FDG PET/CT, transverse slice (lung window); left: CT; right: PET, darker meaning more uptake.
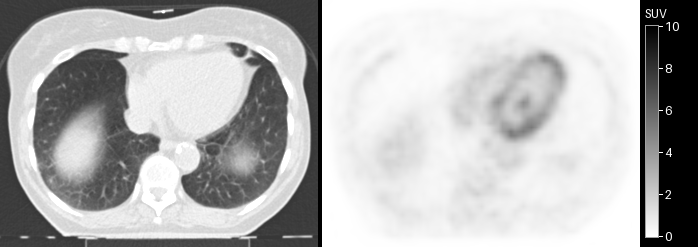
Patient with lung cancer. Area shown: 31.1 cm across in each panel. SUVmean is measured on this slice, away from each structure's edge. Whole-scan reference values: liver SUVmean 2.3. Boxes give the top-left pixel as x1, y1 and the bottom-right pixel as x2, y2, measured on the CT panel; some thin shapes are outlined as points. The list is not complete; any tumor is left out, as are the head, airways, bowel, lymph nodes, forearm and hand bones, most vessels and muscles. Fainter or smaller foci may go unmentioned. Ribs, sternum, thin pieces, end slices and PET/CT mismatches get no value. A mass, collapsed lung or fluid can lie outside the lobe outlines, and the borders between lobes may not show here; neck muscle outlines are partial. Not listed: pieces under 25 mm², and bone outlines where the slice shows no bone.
Thoracic level.
Anatomy and uptake:
- Lower lobe of the left lung: x1=182 y1=66 x2=287 y2=208; mean SUV 0.5, well below the liver
- Lower lobe of the right lung: x1=32 y1=60 x2=159 y2=210; mean SUV 0.5, well below the liver
- Middle lobe of the right lung: x1=68 y1=49 x2=127 y2=60
- Upper lobe of the left lung: x1=226 y1=43 x2=273 y2=68
- Heart muscle: outline 223,51 235,54 245,68 245,85 238,104 216,130 205,134 185,133 172,122 169,101 202,61; mean SUV 3.3, above the liver
- Right atrium: x1=126 y1=78 x2=161 y2=120; mean SUV 1.5, below the liver
- Left ventricle: x1=177 y1=58 x2=238 y2=127; mean SUV 2.5, similar to the liver
- Right ventricle: x1=143 y1=52 x2=213 y2=104; mean SUV 1.7, below the liver
- Aorta: x1=174 y1=146 x2=199 y2=171; mean SUV 1.5, below the liver
- IVC: x1=126 y1=112 x2=150 y2=133
- Left paraspinal muscles: x1=163 y1=206 x2=216 y2=224; mean SUV 0.8
- Right paraspinal muscles: x1=112 y1=205 x2=153 y2=222; mean SUV 1.0
- Sternum: x1=146 y1=40 x2=170 y2=49
- Vertebrae (parts of two levels): x1=151 y1=157 x2=176 y2=179 and x1=143 y1=188 x2=153 y2=197 and x1=163 y1=189 x2=175 y2=197 and x1=142 y1=197 x2=175 y2=214
- Right ribs: x1=52 y1=49 x2=71 y2=62 and x1=32 y1=75 x2=42 y2=91 and x1=28 y1=109 x2=34 y2=128 and x1=29 y1=146 x2=36 y2=170 and x1=133 y1=185 x2=141 y2=199 and x1=49 y1=194 x2=82 y2=216
- Left ribs: x1=259 y1=46 x2=276 y2=62 and x1=283 y1=78 x2=292 y2=97 and x1=288 y1=115 x2=292 y2=134 and x1=280 y1=151 x2=288 y2=173 and x1=237 y1=197 x2=264 y2=214